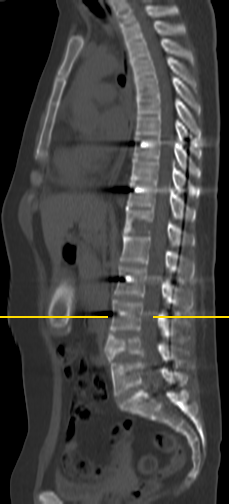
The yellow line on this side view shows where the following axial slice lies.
Level: L3.
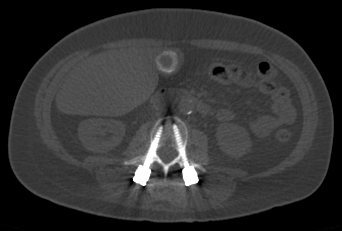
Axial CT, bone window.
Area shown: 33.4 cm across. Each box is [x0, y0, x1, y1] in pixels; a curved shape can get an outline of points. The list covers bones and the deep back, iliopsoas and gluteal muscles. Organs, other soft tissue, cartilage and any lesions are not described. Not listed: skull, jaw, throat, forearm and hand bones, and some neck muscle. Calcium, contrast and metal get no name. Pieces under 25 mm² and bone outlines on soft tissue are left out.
L3 vertebra at [125, 116, 187, 174] and [161, 179, 168, 186]. The left deep back muscles are at [171, 175, 230, 207]. The right deep back muscles are at [100, 170, 159, 206]. The left psoas is at [191, 130, 207, 158]. Right psoas: [128, 125, 147, 154].